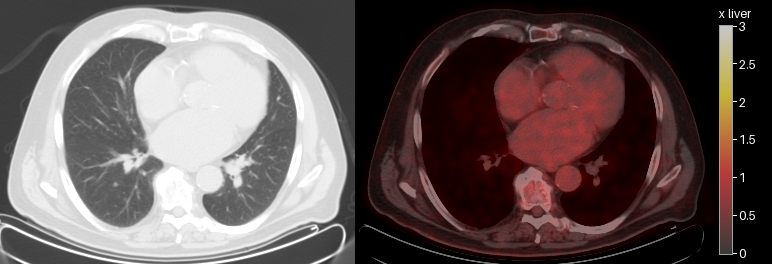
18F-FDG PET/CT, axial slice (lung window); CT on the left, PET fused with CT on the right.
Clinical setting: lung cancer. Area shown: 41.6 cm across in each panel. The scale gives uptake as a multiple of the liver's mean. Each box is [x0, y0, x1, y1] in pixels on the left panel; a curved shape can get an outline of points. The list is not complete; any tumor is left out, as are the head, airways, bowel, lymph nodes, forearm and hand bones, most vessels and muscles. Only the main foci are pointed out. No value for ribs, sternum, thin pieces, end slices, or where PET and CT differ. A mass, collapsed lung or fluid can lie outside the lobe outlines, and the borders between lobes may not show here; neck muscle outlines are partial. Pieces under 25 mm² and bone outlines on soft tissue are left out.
Chest.
Lower lobe of the left lung, [202, 127, 296, 225], about 0.2 x liver. Lower lobe of the right lung [65, 138, 162, 227]: about 0.2 x liver. Middle lobe of the right lung, [62, 37, 165, 148], about 0.2 x liver. Upper lobe of the left lung, [244, 60, 296, 143], about 0.2 x liver. The heart muscle is at outline 242,66 255,70 261,76 265,85 265,103 258,121 248,130 236,133 233,129 253,108 253,82 246,77 242,78 223,94 209,88 208,84, about 0.5 x liver. Left atrium, [153, 110, 231, 163], about 0.7 x liver. Right atrium [135, 64, 180, 119]: about 0.7 x liver. Left ventricle [202, 78, 254, 128]: about 0.7 x liver. The right ventricle is at [173, 46, 244, 83], about 0.6 x liver. Aorta, [195, 165, 221, 191] and [183, 83, 202, 105], about 0.7 x liver. Left paraspinal muscles [182, 225, 215, 242]: about 0.4 x liver. Right paraspinal muscles, [139, 224, 174, 241], about 0.3 x liver. Left scapula: [299, 166, 320, 186]. The right scapula is at [43, 183, 56, 196]. The sternum is at [169, 26, 197, 41]. Vertebrae (parts of two levels) [160, 171, 191, 210] and [163, 216, 205, 230] and [176, 234, 180, 241]: about 0.7 x liver. The right ribs are at outline 81,55 83,59 82,62 68,83 64,84 66,73 74,61 and [55, 114, 62, 146] and outline 65,174 95,223 104,229 94,225 74,204 63,181 62,175. Left ribs at [259, 48, 268, 54] and [293, 85, 302, 119] and [287, 146, 300, 183] and outline 263,216 265,218 253,229 236,233 213,231 204,220 206,218 213,225 217,223 226,227 240,227.